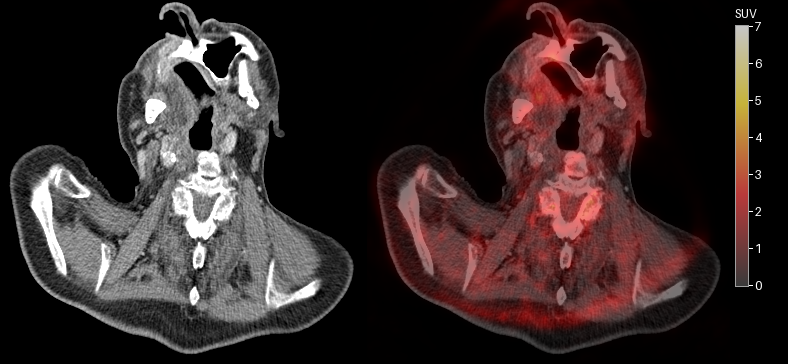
FDG PET/CT, axial slice; left: CT; right: fused PET/CT.
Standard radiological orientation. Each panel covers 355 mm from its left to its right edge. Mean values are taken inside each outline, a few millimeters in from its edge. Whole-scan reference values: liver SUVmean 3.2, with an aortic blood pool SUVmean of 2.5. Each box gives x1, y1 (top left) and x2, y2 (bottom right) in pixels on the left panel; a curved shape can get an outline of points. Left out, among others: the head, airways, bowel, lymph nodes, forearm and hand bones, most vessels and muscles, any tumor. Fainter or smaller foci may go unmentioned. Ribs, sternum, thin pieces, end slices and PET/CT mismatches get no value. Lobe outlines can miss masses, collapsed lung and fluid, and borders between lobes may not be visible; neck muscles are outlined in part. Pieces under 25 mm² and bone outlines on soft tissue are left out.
Level of the middle cervical spine.
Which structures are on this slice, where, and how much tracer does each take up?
Outlined structures:
Left deep back muscles (part): x1=202 y1=229 x2=235 y2=299; SUVmean 0.8
Right deep back muscles (part): x1=158 y1=221 x2=189 y2=290; SUVmean 1.1
Right clavicle: x1=54 y1=169 x2=90 y2=197; SUVmean 0.7
Left scapula: x1=291 y1=284 x2=316 y2=299 and x1=268 y1=266 x2=273 y2=296
Right scapula: outline 54,166 60,169 56,180 51,181 47,189 53,231 65,264 64,274 58,270 45,230 31,206 33,189 and x1=98 y1=246 x2=108 y2=285; SUVmean 1.2
Vertebrae (parts of six levels): x1=198 y1=157 x2=220 y2=176 and x1=179 y1=174 x2=235 y2=193 and x1=172 y1=187 x2=192 y2=208 and x1=213 y1=192 x2=234 y2=217 and x1=175 y1=208 x2=223 y2=237 and x1=193 y1=244 x2=204 y2=268 and x1=190 y1=288 x2=198 y2=303; SUVmean 1.9